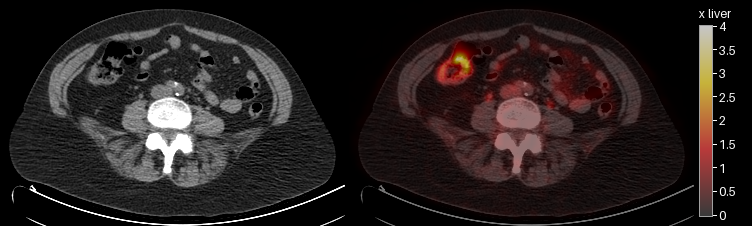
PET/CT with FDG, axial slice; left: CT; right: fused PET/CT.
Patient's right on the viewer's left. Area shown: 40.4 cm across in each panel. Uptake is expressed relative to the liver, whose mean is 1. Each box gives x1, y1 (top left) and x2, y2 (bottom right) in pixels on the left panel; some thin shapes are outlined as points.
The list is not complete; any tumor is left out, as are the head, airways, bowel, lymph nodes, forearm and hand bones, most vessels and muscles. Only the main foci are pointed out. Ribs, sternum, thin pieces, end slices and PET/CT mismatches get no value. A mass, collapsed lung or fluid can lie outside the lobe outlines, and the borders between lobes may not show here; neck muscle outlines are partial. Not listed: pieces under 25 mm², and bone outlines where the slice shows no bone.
Abdominal level.
| Structure | Location | Uptake |
|---|---|---|
| left common iliac artery | x1=176 y1=86 x2=183 y2=95 | - |
| right common iliac artery | x1=166 y1=80 x2=177 y2=90 | - |
| IVC | x1=152 y1=85 x2=168 y2=96 | - |
| left paraspinal muscles | x1=175 y1=149 x2=225 y2=186 | about 0.2 x liver |
| right paraspinal muscles | x1=106 y1=145 x2=161 y2=180 | about 0.3 x liver |
| left psoas muscle | x1=195 y1=108 x2=222 y2=134 | about 0.2 x liver |
| right psoas muscle | x1=123 y1=100 x2=145 y2=131 | about 0.3 x liver |
| vertebrae (parts of two levels) | x1=148 y1=98 x2=190 y2=128 and x1=146 y1=134 x2=158 y2=147 and x1=178 y1=134 x2=191 y2=150 and outline 157,137 167,147 178,137 187,149 184,152 178,148 173,153 169,172 163,171 165,156 161,149 150,147 | - |
There is increased uptake outside the named organs at x1=104 y1=53 x2=120 y2=72 (up to 3.4 x liver).